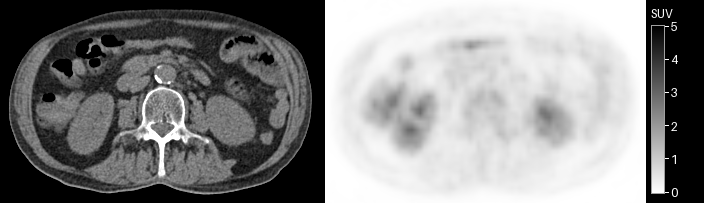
[18F]FDG PET/CT, axial slice; left: CT; right: PET, darker meaning more uptake.
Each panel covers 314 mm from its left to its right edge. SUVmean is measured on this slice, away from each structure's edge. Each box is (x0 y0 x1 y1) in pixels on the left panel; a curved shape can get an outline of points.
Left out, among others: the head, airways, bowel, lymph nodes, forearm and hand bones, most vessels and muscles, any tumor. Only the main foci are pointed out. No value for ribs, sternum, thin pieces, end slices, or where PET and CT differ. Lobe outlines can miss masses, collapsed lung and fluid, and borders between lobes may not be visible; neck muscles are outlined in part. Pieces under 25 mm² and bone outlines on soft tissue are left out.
The slice passes through the abdomen.
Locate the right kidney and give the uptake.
At (67 93 113 154); mean SUV 1.9.
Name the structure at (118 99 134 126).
Right psoas muscle, mean SUV 0.5.
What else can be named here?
Left kidney: (206 95 254 144); mean SUV 1.8
IVC: (130 76 149 91)
Aorta: (154 65 176 83); mean SUV 0.8
Left paraspinal muscles: (167 144 223 183); mean SUV 0.5
Pancreas: (126 56 148 69)
Vertebra: outline 158,87 179,93 183,101 183,126 202,138 167,140 163,144 162,175 158,174 158,142 154,138 138,138 131,132 121,134 140,126 144,99 147,93; mean SUV 1.1
Left psoas muscle: (190 98 206 131); mean SUV 0.8
Right paraspinal muscles: (97 142 157 183); mean SUV 0.5